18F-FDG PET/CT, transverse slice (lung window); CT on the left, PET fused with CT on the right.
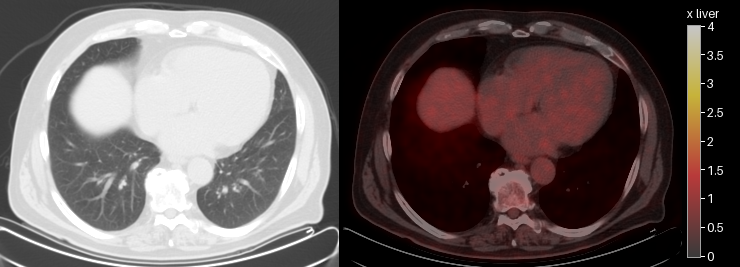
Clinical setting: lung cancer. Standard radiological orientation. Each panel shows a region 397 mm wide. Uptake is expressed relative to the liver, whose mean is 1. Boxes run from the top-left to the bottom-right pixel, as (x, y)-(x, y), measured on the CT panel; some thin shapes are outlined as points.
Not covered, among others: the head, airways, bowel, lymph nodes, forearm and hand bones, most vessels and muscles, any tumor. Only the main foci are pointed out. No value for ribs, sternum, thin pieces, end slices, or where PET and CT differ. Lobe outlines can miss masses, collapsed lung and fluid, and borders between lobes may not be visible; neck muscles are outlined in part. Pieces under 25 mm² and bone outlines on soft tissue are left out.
Level of the lung bases and upper abdomen.
[{"structure": "liver", "location": "(78, 68)-(129, 125)", "uptake": "mean uptake on this slice 0.8 times the whole liver's mean"}, {"structure": "lower lobe of the left lung", "location": "(197, 107)-(296, 228)", "uptake": "about 0.2 x liver"}, {"structure": "lower lobe of the right lung", "location": "(47, 102)-(160, 230)", "uptake": "about 0.3 x liver"}, {"structure": "middle lobe of the right lung", "location": "outline (124, 38) (141, 40) (136, 64) (93, 66) (83, 76) (69, 103) (52, 101) (62, 75) (80, 54) (93, 44)", "uptake": "about 0.2 x liver"}, {"structure": "upper lobe of the left lung", "location": "(267, 70)-(293, 117)"}, {"structure": "heart muscle", "location": "outline (243, 57) (258, 60) (266, 69) (270, 81) (268, 104) (260, 122) (250, 134) (237, 143) (221, 144) (216, 139) (237, 131) (255, 112) (263, 87) (259, 70) (251, 64) (234, 68) (201, 100) (196, 109) (192, 97) (220, 67)", "uptake": "about 0.4 x liver"}, {"structure": "left atrium", "location": "(162, 114)-(214, 152)", "uptake": "about 0.6 x liver"}, {"structure": "right atrium", "location": "(135, 72)-(189, 132)", "uptake": "about 0.6 x liver"}, {"structure": "left ventricle", "location": "(197, 65)-(262, 138)", "uptake": "about 0.7 x liver"}, {"structure": "right ventricle", "location": "(165, 46)-(243, 96)", "uptake": "about 0.5 x liver"}, {"structure": "aorta", "location": "(188, 158)-(213, 185)", "uptake": "about 0.6 x liver"}, {"structure": "left paraspinal muscles", "location": "(175, 227)-(210, 245)", "uptake": "about 0.3 x liver"}, {"structure": "right paraspinal muscles", "location": "(130, 227)-(166, 245)", "uptake": "about 0.3 x liver"}, {"structure": "sternum", "location": "(169, 30)-(185, 36)"}, {"structure": "vertebra", "location": "(152, 172)-(187, 211) and (155, 216)-(197, 232)", "uptake": "about 0.6 x liver"}, {"structure": "right ribs", "location": "(47, 72)-(59, 99) and (40, 132)-(48, 160) and outline (53, 194) (85, 225) (111, 237) (96, 237) (76, 225) (59, 207)"}, {"structure": "left ribs", "location": "(262, 49)-(284, 68) and (296, 99)-(304, 131) and (281, 158)-(295, 194) and (206, 223)-(256, 235)"}]